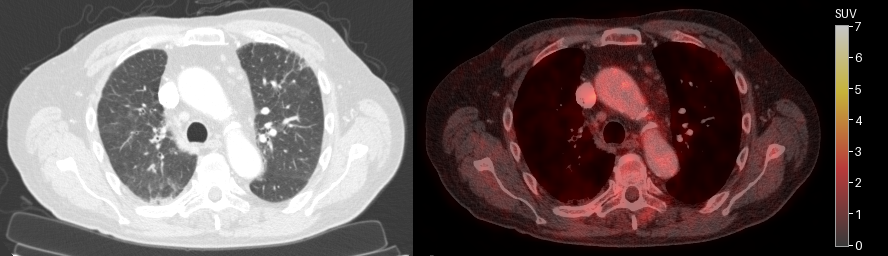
18F-FDG PET/CT, transverse slice (lung window); left: CT; right: fused PET/CT.
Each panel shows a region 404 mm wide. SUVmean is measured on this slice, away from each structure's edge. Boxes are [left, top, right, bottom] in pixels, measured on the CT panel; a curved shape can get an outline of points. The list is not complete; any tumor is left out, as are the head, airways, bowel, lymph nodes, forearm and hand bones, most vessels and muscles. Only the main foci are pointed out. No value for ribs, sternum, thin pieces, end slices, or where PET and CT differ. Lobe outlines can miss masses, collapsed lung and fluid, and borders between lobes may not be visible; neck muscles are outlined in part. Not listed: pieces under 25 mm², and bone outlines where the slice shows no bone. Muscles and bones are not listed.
The slice passes through the chest.
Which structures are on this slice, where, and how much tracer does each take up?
Structures:
Left lower lobe: [249, 173, 308, 202]; SUVmean 0.6
Left upper lobe: [236, 42, 323, 178]; SUVmean 0.5
Right upper lobe: [97, 49, 197, 202]; SUVmean 0.6
Aorta: [179, 67, 228, 118] and [226, 132, 260, 177]; SUVmean 1.8